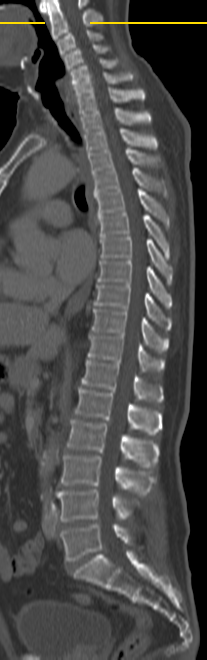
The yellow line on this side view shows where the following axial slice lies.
The slice is at C2.
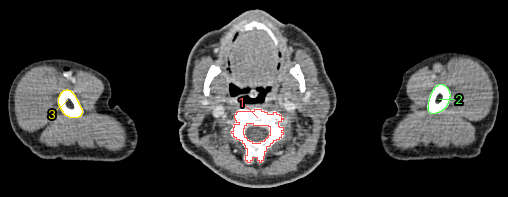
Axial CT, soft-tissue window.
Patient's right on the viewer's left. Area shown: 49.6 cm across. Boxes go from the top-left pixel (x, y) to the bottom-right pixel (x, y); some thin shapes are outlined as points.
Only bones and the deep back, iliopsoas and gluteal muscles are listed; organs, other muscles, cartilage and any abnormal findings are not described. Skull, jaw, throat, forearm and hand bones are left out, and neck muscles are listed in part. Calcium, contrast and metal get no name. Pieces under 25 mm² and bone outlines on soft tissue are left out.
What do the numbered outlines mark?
1: C2 vertebra
2: left humerus
3: right humerus